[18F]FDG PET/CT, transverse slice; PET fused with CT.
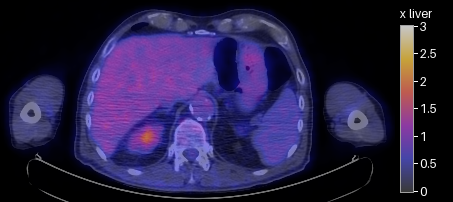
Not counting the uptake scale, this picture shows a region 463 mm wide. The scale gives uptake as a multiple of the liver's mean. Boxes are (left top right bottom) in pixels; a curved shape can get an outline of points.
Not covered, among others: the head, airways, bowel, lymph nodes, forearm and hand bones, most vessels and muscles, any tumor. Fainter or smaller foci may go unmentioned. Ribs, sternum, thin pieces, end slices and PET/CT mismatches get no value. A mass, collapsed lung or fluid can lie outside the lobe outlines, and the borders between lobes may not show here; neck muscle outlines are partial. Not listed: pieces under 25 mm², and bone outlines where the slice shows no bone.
Abdomen.
[{"structure": "right adrenal", "location": "(158 107 171 113)"}, {"structure": "right kidney", "location": "(127 125 162 153)", "uptake": "about 1.3 x liver"}, {"structure": "liver", "location": "(93 35 217 154)", "uptake": "mean uptake on this slice 1.0 times the whole liver's mean"}, {"structure": "middle lobe of the right lung", "location": "(133 24 143 28)"}, {"structure": "spleen", "location": "(250 89 297 165)", "uptake": "about 0.7 x liver"}, {"structure": "stomach with its contents", "location": "(213 38 267 111)", "uptake": "about 0.8 x liver"}, {"structure": "aorta", "location": "(190 98 214 119)", "uptake": "about 0.8 x liver"}, {"structure": "IVC", "location": "(161 97 178 106)"}, {"structure": "left paraspinal muscles", "location": "(198 165 246 185)", "uptake": "about 0.4 x liver"}, {"structure": "right paraspinal muscles", "location": "(146 165 186 184)", "uptake": "about 0.4 x liver"}, {"structure": "left humerus", "location": "(348 110 367 129)", "uptake": "about 0.1 x liver"}, {"structure": "right humerus", "location": "(20 101 40 123)", "uptake": "about 0.2 x liver"}, {"structure": "sternum", "location": "(196 30 205 33)"}, {"structure": "vertebra", "location": "(172 120 209 170)", "uptake": "about 0.7 x liver"}, {"structure": "right ribs", "location": "(103 41 112 56) and (92 69 98 81) and (88 92 92 104) and (86 114 89 127) and (96 147 105 159) and (169 148 172 155) and (128 169 140 174)"}, {"structure": "left ribs", "location": "(280 39 287 47) and (296 69 303 84) and (299 96 303 109) and (298 120 302 130) and (288 145 296 156) and (208 146 212 156) and (253 169 267 175)"}]